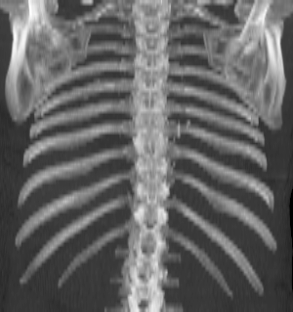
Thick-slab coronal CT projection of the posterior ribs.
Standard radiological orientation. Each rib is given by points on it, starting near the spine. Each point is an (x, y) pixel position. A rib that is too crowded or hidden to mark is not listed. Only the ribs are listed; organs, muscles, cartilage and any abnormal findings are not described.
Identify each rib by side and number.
Right 1st rib: (121, 5) (100, 5)
Left 1st rib: (180, 5) (201, 6)
Right 2nd rib: (122, 18) (102, 18) (81, 19)
Left 2nd rib: (180, 16) (200, 18) (222, 24)
Right 3rd rib: (122, 31) (101, 28)
Left 3rd rib: (180, 35) (201, 32)
Right 4th rib: (122, 49) (101, 47)
Left 4th rib: (180, 51) (201, 51)
Right 5th rib: (121, 67) (100, 68) (79, 72)
Left 5th rib: (179, 72) (200, 72) (220, 80)
Right 6th rib: (120, 85) (99, 85) (78, 93)
Left 6th rib: (178, 89) (199, 93) (219, 101)
Right 7th rib: (119, 105) (98, 109) (77, 114)
Left 7th rib: (177, 109) (198, 113) (219, 121)
Right 8th rib: (119, 126) (99, 130) (78, 138)
Left 8th rib: (178, 128) (199, 133) (220, 145)
Right 9th rib: (121, 153) (100, 158) (80, 166)
Left 9th rib: (179, 152) (201, 160) (221, 173)
Right 10th rib: (121, 178) (100, 186) (79, 198)
Left 10th rib: (180, 177) (201, 186) (220, 201)
Right 11th rib: (120, 202) (99, 212) (77, 226)
Left 11th rib: (178, 207) (198, 221) (218, 236)
Right 12th rib: (118, 233) (96, 248) (73, 267)
Left 12th rib: (176, 238) (196, 250) (214, 272)